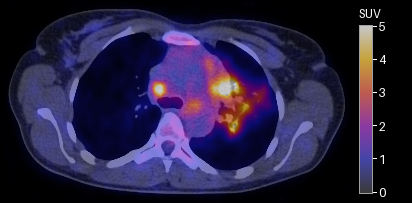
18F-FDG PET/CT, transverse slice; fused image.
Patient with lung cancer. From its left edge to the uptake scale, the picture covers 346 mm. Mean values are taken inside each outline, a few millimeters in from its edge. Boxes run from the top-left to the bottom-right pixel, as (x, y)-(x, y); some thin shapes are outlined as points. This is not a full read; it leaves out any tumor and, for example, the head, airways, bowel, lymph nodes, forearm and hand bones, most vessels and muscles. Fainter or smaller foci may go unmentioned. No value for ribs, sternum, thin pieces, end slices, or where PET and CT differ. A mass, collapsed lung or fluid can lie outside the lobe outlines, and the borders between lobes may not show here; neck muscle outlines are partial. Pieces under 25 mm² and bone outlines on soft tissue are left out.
Thoracic level.
Structures:
Lower lobe of the left lung: (189, 139)-(248, 169)
Lower lobe of the right lung: outline (156, 125) (144, 144) (116, 158) (100, 158) (89, 152) (85, 145) (115, 142) (144, 133)
Upper lobe of the left lung: (200, 42)-(277, 162); mean SUV 0.6
Upper lobe of the right lung: (74, 34)-(164, 144); mean SUV 0.4
Aorta: (186, 100)-(215, 136) and (169, 56)-(199, 90); mean SUV 1.4
Left paraspinal muscles: (171, 162)-(202, 182); mean SUV 0.7
Right paraspinal muscles: (129, 159)-(164, 179); mean SUV 0.8
Left scapula: (275, 121)-(311, 169)
Right scapula: (38, 108)-(73, 162)
Sternum: (164, 30)-(198, 45)
Vertebrae (parts of two levels): (161, 115)-(183, 137) and outline (157, 138) (169, 138) (177, 141) (179, 149) (187, 158) (196, 164) (196, 167) (190, 167) (177, 155) (176, 157) (172, 157) (172, 151) (177, 144) (169, 138) (166, 138) (159, 144) (162, 155) (154, 155) (137, 163) (135, 159) (144, 151) (151, 150) (155, 146) and (164, 161)-(169, 170)
Right ribs: (103, 28)-(133, 48) and (69, 80)-(78, 101) and (68, 123)-(75, 141) and outline (153, 134) (153, 145) (142, 151) (134, 159) (122, 164) (108, 165) (113, 160) (142, 148) and (82, 151)-(93, 164)
Left ribs: (234, 42)-(259, 64) and (276, 93)-(282, 119) and (182, 138)-(216, 174) and (266, 139)-(276, 156) and (236, 168)-(252, 178)
An area of increased uptake lies in the chest, left of the midline, next to the upper lobe of the left lung, covering (208, 72)-(262, 134); peak above the display maximum of SUV 5. There is a focus of increased uptake in the chest, near the midline (peak above the display maximum of SUV 5), at (152, 81)-(166, 98). There is a focus of increased uptake in the chest, left of the midline (SUV up to 2.9 here), at (206, 60)-(212, 72).